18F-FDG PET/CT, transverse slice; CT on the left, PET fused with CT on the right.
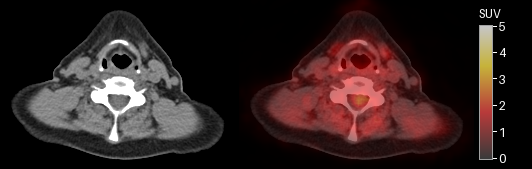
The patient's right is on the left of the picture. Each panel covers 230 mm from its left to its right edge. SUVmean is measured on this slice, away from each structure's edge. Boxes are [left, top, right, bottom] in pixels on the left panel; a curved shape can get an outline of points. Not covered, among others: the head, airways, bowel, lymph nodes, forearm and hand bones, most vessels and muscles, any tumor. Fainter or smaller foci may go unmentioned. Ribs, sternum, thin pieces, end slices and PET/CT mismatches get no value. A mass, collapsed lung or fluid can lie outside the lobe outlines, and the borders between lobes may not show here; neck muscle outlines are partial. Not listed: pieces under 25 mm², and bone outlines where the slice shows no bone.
Middle of the neck.
Outlined structures:
Left deep back muscles (part): [121, 114, 146, 136]; SUVmean 1.6
Right deep back muscles (part): [81, 109, 106, 131]; SUVmean 1.4
Cervical vertebrae (parts of three levels): [112, 77, 129, 82] and [95, 80, 145, 111] and [92, 91, 103, 100] and [110, 126, 117, 140]